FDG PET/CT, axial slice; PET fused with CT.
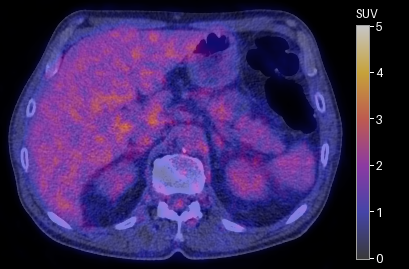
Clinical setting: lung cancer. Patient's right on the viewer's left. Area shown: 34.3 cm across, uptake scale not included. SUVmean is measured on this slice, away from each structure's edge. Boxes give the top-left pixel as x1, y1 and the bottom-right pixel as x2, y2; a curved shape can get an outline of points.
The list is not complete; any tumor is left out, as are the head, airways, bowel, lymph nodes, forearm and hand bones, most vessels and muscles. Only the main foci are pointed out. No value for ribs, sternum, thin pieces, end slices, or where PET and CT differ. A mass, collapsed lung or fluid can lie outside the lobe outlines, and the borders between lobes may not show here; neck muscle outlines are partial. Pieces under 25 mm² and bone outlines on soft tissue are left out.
The slice passes through the abdomen.
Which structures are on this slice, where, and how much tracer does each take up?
Left adrenal gland at x1=211 y1=133 x2=230 y2=155. Right adrenal gland: x1=125 y1=146 x2=147 y2=152. Left kidney x1=225 y1=160 x2=267 y2=200: SUVmean 2.0. Right kidney at x1=96 y1=161 x2=136 y2=197. Liver x1=28 y1=29 x2=204 y2=223: SUVmean 2.0. The pancreas is at x1=237 y1=118 x2=284 y2=152 and x1=194 y1=93 x2=221 y2=119, SUVmean 1.6. Spleen, x1=268 y1=144 x2=313 y2=189, SUVmean 1.8. Stomach, x1=187 y1=32 x2=238 y2=88 and x1=214 y1=90 x2=249 y2=123, SUVmean 1.3. The aorta is at x1=177 y1=126 x2=204 y2=152, SUVmean 1.6. Inferior vena cava, x1=130 y1=123 x2=161 y2=145, SUVmean 1.8. Portal and splenic vein at x1=128 y1=101 x2=141 y2=111. Left deep back muscles x1=188 y1=218 x2=247 y2=248: SUVmean 0.8. The right deep back muscles are at x1=100 y1=220 x2=170 y2=248, SUVmean 0.7. Vertebrae (parts of two levels) x1=153 y1=153 x2=204 y2=195 and x1=156 y1=201 x2=166 y2=217 and x1=190 y1=201 x2=201 y2=217 and x1=162 y1=209 x2=195 y2=237: SUVmean 1.2. The right ribs are at x1=47 y1=66 x2=56 y2=74 and x1=27 y1=98 x2=35 y2=115 and x1=20 y1=147 x2=27 y2=169 and x1=48 y1=212 x2=69 y2=228 and x1=116 y1=218 x2=135 y2=228. The left ribs are at x1=314 y1=92 x2=324 y2=111 and x1=322 y1=143 x2=327 y2=165 and x1=288 y1=204 x2=306 y2=222 and x1=222 y1=220 x2=244 y2=231.